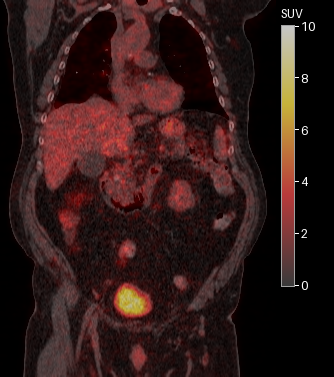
[18F]FDG PET/CT, coronal slice; fused image.
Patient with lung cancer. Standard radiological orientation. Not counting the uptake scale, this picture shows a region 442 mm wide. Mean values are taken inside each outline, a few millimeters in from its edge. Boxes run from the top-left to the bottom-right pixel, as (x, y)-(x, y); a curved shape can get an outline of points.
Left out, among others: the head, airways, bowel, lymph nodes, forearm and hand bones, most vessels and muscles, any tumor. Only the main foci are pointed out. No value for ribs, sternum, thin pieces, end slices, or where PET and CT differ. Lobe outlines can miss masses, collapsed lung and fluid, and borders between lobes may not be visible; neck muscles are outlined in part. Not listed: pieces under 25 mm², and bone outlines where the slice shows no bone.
The plane lies in the middle of the trunk.
Urinary bladder, (114, 285)-(150, 316), peak SUV 9.0 in this picture. Left kidney (168, 178)-(194, 209): SUVmean 2.1. The liver is at (43, 98)-(151, 188), SUVmean 2.4 outside the foci. The left lower lobe is at (219, 111)-(226, 117). Right lower lobe, (54, 83)-(109, 108), SUVmean 0.5. Right middle lobe, (62, 64)-(109, 87), SUVmean 0.7. Left upper lobe, (159, 15)-(222, 112), SUVmean 0.4. Right upper lobe (66, 13)-(115, 65): SUVmean 0.6. Pancreas, (115, 163)-(134, 196) and (166, 139)-(184, 157), SUVmean 1.7. The spleen is at (213, 126)-(226, 160). The stomach is at (158, 116)-(184, 142), SUVmean 2.5; in or next to it: peak SUV 4.5 in this picture. Left thyroid lobe (141, 0)-(158, 12): SUVmean 1.5. Right thyroid lobe, (122, 0)-(140, 10), SUVmean 1.9. Myocardium, outline (161, 75) (170, 77) (179, 84) (182, 90) (181, 102) (171, 112) (157, 113) (151, 112) (147, 108) (165, 107) (173, 98) (171, 86) (168, 83) (157, 82) (158, 77), SUVmean 1.6. The left atrium is at (138, 79)-(154, 104), SUVmean 2.1. The right atrium is at (110, 77)-(135, 106), SUVmean 1.7. Left ventricle (148, 83)-(172, 108): SUVmean 1.9. Aorta (121, 24)-(149, 55): SUVmean 1.6. Right femoral artery at (82, 304)-(96, 329). Right femoral vein at (89, 313)-(97, 331). Inferior vena cava, (117, 105)-(132, 117), SUVmean 1.6. Portal and splenic vein: (159, 154)-(166, 157). Pulmonary artery, (132, 51)-(154, 67), SUVmean 1.4. Right iliopsoas: (65, 283)-(79, 307). Left clavicle at (167, 0)-(173, 1). Right ribs: (98, 4)-(109, 10) and (83, 17)-(90, 23) and (72, 32)-(76, 38) and (65, 47)-(68, 53) and (59, 62)-(64, 68) and (53, 75)-(58, 83) and (48, 92)-(52, 100) and (41, 113)-(45, 123) and (38, 137)-(42, 143). Left ribs: (169, 8)-(180, 14) and (188, 21)-(193, 27) and (200, 32)-(204, 38) and (205, 47)-(209, 53) and (208, 60)-(213, 68) and (213, 77)-(217, 85) and (219, 96)-(223, 106) and (230, 122)-(232, 130) and (228, 146)-(232, 153).
Focal uptake in the liver, at (116, 139)-(118, 142): peak SUV 4.3 in this picture. A focus of increased uptake lies at the edge of the liver, at (124, 146)-(126, 149); peak SUV 4.3 in this picture.